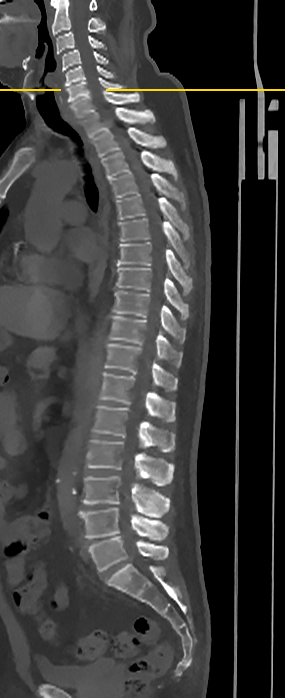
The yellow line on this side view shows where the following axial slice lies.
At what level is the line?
The line crosses the C6 vertebral body.
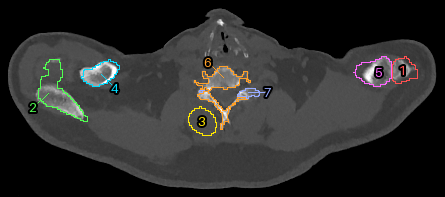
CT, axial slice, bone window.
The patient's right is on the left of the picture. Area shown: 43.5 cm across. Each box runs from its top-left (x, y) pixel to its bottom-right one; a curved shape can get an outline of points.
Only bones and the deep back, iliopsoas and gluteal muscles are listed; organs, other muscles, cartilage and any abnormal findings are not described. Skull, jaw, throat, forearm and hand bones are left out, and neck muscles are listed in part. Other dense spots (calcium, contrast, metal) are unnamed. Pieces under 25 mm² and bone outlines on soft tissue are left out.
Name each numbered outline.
1: left scapula
2: right scapula
3: right paraspinal muscles (part)
4: right clavicle
5: left clavicle
6: C6
7: C7
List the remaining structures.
Left paraspinal muscles (part): (234, 106) to (261, 138)